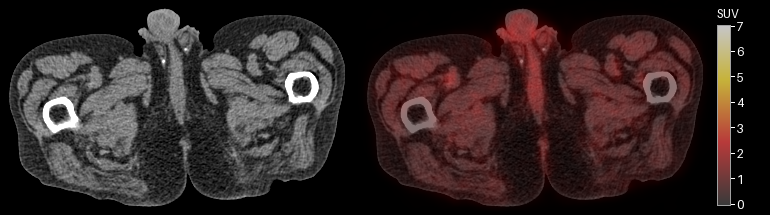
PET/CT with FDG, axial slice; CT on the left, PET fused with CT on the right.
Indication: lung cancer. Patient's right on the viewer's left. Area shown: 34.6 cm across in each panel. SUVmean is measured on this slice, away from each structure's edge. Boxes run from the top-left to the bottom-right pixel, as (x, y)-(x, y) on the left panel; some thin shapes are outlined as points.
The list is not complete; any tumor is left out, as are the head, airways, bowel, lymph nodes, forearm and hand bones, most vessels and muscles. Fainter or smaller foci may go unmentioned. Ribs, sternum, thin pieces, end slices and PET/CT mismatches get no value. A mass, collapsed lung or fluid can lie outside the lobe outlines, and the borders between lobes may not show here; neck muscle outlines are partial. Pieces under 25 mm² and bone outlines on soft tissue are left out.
Upper thighs.
Left gluteus maximus, (262, 119)-(310, 172), mean SUV 0.7. Right gluteus maximus (48, 147)-(139, 192): mean SUV 0.7. Left femur, (285, 71)-(318, 103), mean SUV 0.4. Right femur, (43, 96)-(79, 132), mean SUV 0.5.